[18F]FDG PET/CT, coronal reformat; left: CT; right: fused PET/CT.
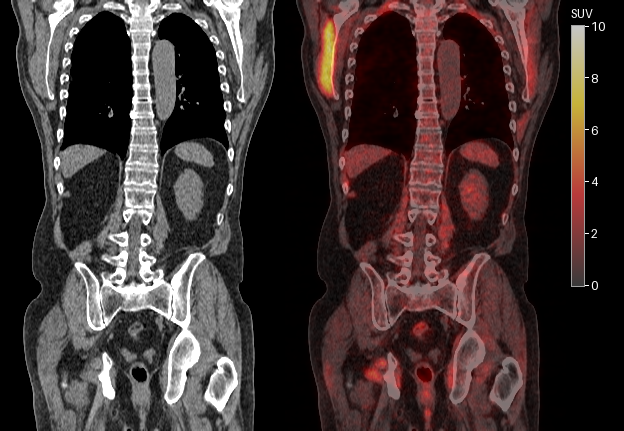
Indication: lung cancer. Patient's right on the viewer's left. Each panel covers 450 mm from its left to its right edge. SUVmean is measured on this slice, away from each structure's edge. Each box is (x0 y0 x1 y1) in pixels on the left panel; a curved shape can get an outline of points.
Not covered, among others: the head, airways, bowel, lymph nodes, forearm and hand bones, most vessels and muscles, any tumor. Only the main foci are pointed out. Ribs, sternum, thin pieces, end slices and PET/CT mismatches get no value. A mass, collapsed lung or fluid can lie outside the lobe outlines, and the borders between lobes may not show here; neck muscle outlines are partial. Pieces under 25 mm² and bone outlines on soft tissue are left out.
The plane lies in the back part of the trunk.
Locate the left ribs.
At (162 4 180 8) and (154 17 161 21) and (195 21 207 27) and (210 36 217 44) and (216 51 223 59) and (218 66 225 76) and (221 82 227 93) and (224 101 229 111) and (225 120 229 132) and (228 148 232 160) and (227 184 232 194) and (217 214 222 224).
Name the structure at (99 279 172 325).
Sacrum, SUVmean 1.1.
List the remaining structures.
Left gluteus medius: (195 262 235 355); SUVmean 1.0
Left gluteus minimus: (198 332 215 353)
Aorta: (151 39 175 121); SUVmean 1.2, below the liver
Left humerus: (222 0 243 6); SUVmean 0.5
Right gluteus maximus: (38 307 72 430); SUVmean 0.9
Right psoas: (108 197 119 231)
Right ribs: (104 2 122 8) and (79 15 89 21) and (122 15 128 21) and (69 28 77 36) and (65 43 70 51) and (62 58 69 66) and (60 75 67 83) and (59 90 66 100) and (59 107 64 119) and (57 129 61 141) and (54 157 58 168) and (57 184 61 194)
Right lower lobe: (61 49 132 156); SUVmean 0.6, well below the liver
Left ilium, acetabulum and ischium: (164 253 205 404); SUVmean 1.1
Right hip bone: (98 352 114 398); SUVmean 0.9
Spleen: (174 141 213 166); SUVmean 2.2, similar to the liver
Liver: (60 144 103 177); SUVmean 2.0
Left lower lobe: (161 41 227 153); SUVmean 0.5, well below the liver
Left upper lobe: outline 173,13 185,15 199,26 215,54 216,74 203,65 200,47 194,40 188,40 185,44 175,46 168,38 164,36 160,38 158,30 161,22; SUVmean 0.5, well below the liver
Right femur: (63 382 64 387)
Left scapula: outline 203,0 221,0 224,6 239,7 238,33 242,45 241,72 243,92 243,100 241,102 237,96 241,85 241,73 227,26 216,7 206,5; SUVmean 1.2
Right scapula: outline 56,0 72,0 72,8 56,24 50,39 46,77 48,89 52,94 52,98 49,98 45,78 46,56 50,38 48,17; SUVmean 1.1
Right ilium: (75 262 103 329); SUVmean 1.2
Left kidney: (173 169 202 220); SUVmean 2.1, similar to the liver
Right gluteus medius: (61 268 86 329); SUVmean 1.0
Left femur: (205 356 237 411); SUVmean 0.5
Right upper lobe: (70 11 129 70); SUVmean 0.6, well below the liver
Vertebrae (parts of 17 levels): (126 0 158 18) and (130 19 151 31) and (131 34 149 46) and (131 47 149 57) and (131 58 146 72) and (133 73 149 85) and (133 86 149 100) and (131 101 151 113) and (131 116 154 130) and (130 131 157 147) and (126 148 157 166) and (123 167 156 186) and (124 187 155 207) and (123 208 150 224) and (109 232 127 244) and (140 234 149 244) and (103 251 126 265) and (139 251 154 263) and (139 264 161 282) and (101 268 124 282) and (127 281 139 286); SUVmean 1.8
Left psoas: (155 204 168 250); SUVmean 2.5
Increased uptake in or close to the left kidney lies at (183 187 185 190); peak SUV 4.2 in this picture.
An area of increased uptake lies at the level of the chest, 16 cm right of the midline, next to the right scapula, covering (32 19 54 96); peak SUV 8.2 in this picture. A focus of increased uptake lies in the lower neck, right of the midline, next to the right upper lobe and a right rib, at (92 0 111 14); peak SUV 4.0 in this picture. An area of increased uptake lies at the level of the chest, 17 cm left of the midline, next to the left scapula, covering (242 52 248 93); peak SUV 3.6 in this picture. Focal uptake in the lower neck or upper chest, left of the midline, next to the left upper lobe, at (183 11 197 18): peak SUV 3.5 in this picture. A focus of increased uptake lies at the level of the chest, 16 cm left of the midline, next to the left scapula, at (243 47 245 50); peak SUV 2.9 in this picture. A focus of increased uptake lies at the level of the chest, 16 cm left of the midline, next to the left scapula, at (241 39 245 42); peak SUV 2.8 in this picture.
There is also increased uptake at (84 371 91 376) (peak SUV 4.2 in this picture), outside the named organs.